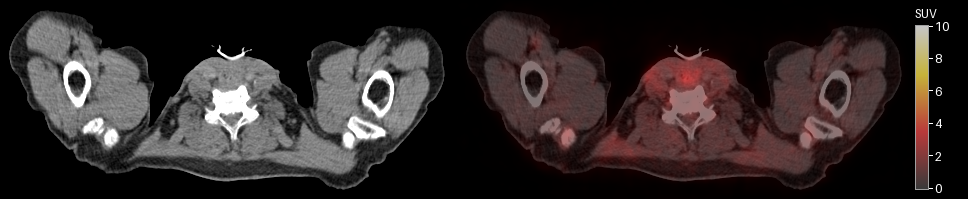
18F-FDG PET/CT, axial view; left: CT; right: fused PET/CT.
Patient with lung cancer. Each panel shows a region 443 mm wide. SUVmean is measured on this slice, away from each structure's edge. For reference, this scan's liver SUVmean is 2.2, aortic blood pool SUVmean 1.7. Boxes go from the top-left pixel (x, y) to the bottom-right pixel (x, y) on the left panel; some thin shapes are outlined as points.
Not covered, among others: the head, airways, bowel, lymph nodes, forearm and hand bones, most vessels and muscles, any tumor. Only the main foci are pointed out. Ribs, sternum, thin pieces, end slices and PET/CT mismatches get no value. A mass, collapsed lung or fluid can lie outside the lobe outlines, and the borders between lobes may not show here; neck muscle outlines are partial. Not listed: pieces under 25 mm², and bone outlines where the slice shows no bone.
Level of the middle cervical spine.
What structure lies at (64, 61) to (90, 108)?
Right humerus, mean SUV 0.4.
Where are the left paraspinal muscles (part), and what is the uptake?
At (241, 126) to (267, 153); mean SUV 0.9.
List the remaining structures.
Cervical vertebrae (parts of two levels): (215, 86) to (240, 99) and outline (241, 86) (247, 91) (245, 105) (249, 110) (256, 105) (257, 116) (253, 121) (241, 124) (232, 141) (231, 133) (222, 124) (209, 122) (204, 116) (206, 108) (215, 110) (214, 91) (224, 99) (233, 100); mean SUV 1.1
Right scapula: (83, 119) to (103, 132)
Right clavicle: (105, 128) to (118, 145)
Left clavicle: (342, 132) to (354, 146)
Right paraspinal muscles (part): (194, 128) to (223, 152); mean SUV 1.1
Left scapula: (348, 116) to (384, 139); mean SUV 0.8
Left humerus: (362, 70) to (393, 118); mean SUV 0.4
Focal uptake in the middle of the neck, near the midline, in front of the spine, at (225, 73) to (235, 82): SUV up to 3.6 here.